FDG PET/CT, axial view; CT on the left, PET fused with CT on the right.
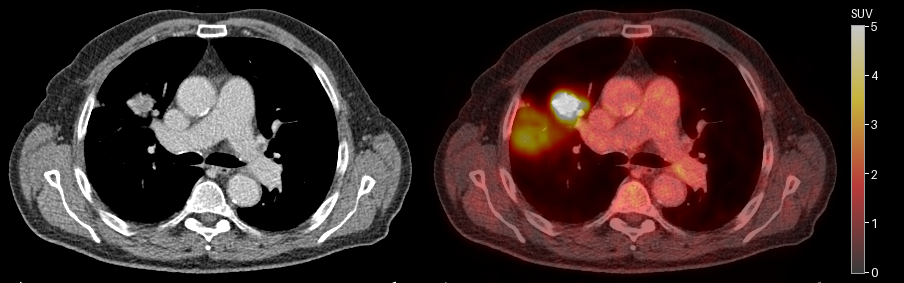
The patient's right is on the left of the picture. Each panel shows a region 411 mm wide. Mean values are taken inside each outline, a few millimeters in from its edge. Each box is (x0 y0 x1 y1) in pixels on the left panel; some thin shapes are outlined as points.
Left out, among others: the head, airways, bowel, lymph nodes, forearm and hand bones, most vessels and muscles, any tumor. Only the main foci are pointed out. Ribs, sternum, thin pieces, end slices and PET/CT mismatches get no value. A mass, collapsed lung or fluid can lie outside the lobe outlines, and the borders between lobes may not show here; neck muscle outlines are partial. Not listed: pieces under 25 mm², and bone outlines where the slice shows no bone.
Chest.
[{"structure": "left lower lobe", "location": "(238 185 314 230)", "uptake": "SUVmean about 0.6"}, {"structure": "right lower lobe", "location": "(123 167 202 221)", "uptake": "SUVmean about 0.4"}, {"structure": "left upper lobe", "location": "(213 37 337 209)", "uptake": "SUVmean about 0.4"}, {"structure": "right upper lobe", "location": "(98 37 205 104) and (87 161 183 217)", "uptake": "SUVmean about 0.4"}, {"structure": "aorta", "location": "(176 76 214 115) and (227 173 259 206)", "uptake": "SUVmean about 1.8"}, {"structure": "pulmonary artery", "location": "outline 229,77 240,77 251,87 249,126 263,155 279,168 275,180 261,181 252,175 228,138 186,149 170,149 164,144 169,134 188,130 213,109 221,85", "uptake": "SUVmean about 1.8"}, {"structure": "left deep back muscles", "location": "(213 233 254 253)", "uptake": "SUVmean about 0.7"}, {"structure": "right deep back muscles", "location": "(160 231 203 253)", "uptake": "SUVmean about 0.7"}, {"structure": "left scapula", "location": "outline 364,176 369,176 374,180 373,186 359,197 352,214 339,227 320,240 324,233 338,225 353,210"}, {"structure": "right scapula", "location": "outline 51,170 56,170 59,174 59,184 67,207 91,228 97,240 66,210 60,192 48,182 44,175"}, {"structure": "sternum", "location": "(197 24 226 36)"}, {"structure": "vertebrae (parts of two levels)", "location": "(190 182 228 215) and (187 219 199 223) and (186 221 229 240) and (216 221 228 224)", "uptake": "SUVmean about 2.0"}, {"structure": "right ribs", "location": "(78 97 92 138) and (76 168 91 201) and (160 205 190 229) and (104 213 132 235)"}, {"structure": "left ribs", "location": "(315 67 337 109) and (337 142 346 173) and outline 335,194 337,194 336,201 332,204 326,217 316,227 309,229 312,226 313,214 and (227 211 260 235)"}]
Focal uptake in the right lung field, in or next to the right upper lobe, at (125 90 164 126): peak over SUV 5, where the scale ends. There is a focus of increased uptake in the right lung field (peak SUV 4.0 in this picture), at (88 112 123 150).